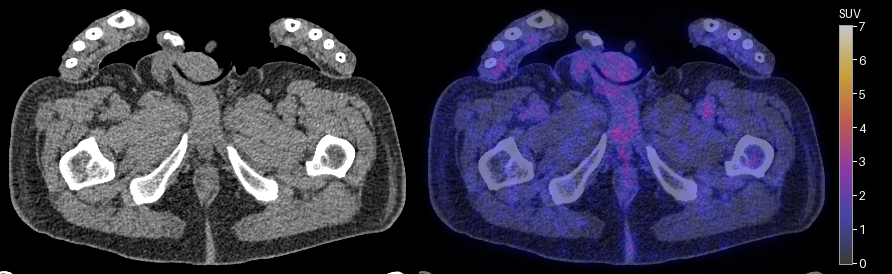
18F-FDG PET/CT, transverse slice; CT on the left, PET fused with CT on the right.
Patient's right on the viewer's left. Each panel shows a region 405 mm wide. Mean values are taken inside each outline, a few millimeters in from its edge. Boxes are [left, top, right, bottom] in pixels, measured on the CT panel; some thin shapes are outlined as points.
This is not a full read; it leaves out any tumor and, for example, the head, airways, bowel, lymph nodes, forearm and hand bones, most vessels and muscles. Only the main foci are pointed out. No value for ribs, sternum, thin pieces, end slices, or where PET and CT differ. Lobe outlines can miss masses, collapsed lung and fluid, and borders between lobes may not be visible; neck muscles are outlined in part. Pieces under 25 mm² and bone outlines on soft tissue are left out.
Pelvic level.
Left gluteus maximus, [236, 185, 355, 241], SUVmean about 0.8. Right gluteus maximus [54, 194, 183, 236]: SUVmean about 0.9. Right iliopsoas at [96, 132, 104, 142]. Left inferior pubic (ischiopubic) ramus and ischium outline 227,145 232,146 241,161 256,174 277,183 274,199 262,201 244,187 228,158: SUVmean about 0.8. The right inferior pubic (ischiopubic) ramus and ischium are at outline 184,134 186,148 167,179 163,193 155,201 138,204 131,193 131,180 157,169 178,147, SUVmean about 0.9. Left femur [306, 135, 354, 177]: SUVmean about 1.3. Right femur, [59, 138, 113, 190], SUVmean about 0.9.